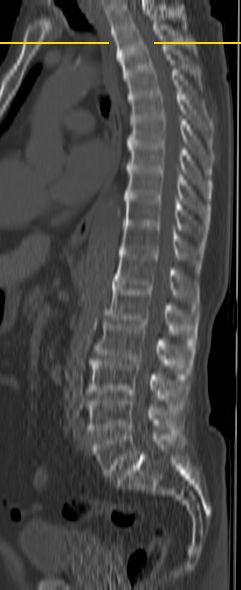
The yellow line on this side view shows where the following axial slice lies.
The slice is at T3.
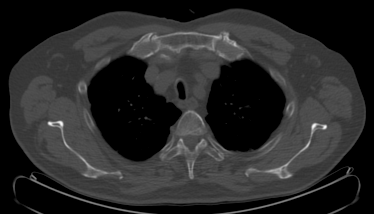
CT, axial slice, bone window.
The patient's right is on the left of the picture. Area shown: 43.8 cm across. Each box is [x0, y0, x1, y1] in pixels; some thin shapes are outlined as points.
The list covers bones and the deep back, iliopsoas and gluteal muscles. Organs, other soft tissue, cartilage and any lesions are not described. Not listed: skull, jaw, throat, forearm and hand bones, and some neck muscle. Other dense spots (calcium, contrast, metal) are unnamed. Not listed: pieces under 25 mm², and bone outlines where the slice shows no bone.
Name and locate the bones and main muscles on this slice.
Labeled structures:
- T3 vertebra: [176, 110, 205, 135] and [184, 149, 199, 178]
- Part of T4: [162, 139, 188, 161] and [195, 139, 222, 160]
- Left 1st rib: [228, 42, 246, 58]
- Left 2nd rib: [270, 71, 285, 85]
- Left 3rd rib: [286, 103, 293, 117]
- Left 4th rib: [254, 136, 279, 157] and [208, 137, 222, 154]
- Right 2nd rib: [95, 59, 108, 69]
- Right 3rd rib: [79, 82, 85, 94]
- Right 4th rib: [84, 110, 94, 131] and [164, 137, 175, 151]
- Sternum: [157, 32, 214, 52]
- Right clavicle: [158, 53, 170, 60]
- Left scapula: outline 314,122 325,124 326,128 317,129 308,146 292,160 289,167 292,172 290,177 281,178 271,172 245,172 248,167 265,169 289,160 307,143
- Right scapula: outline 57,120 63,122 65,141 89,164 108,171 118,170 121,177 116,173 103,173 95,177 83,175 83,161 65,145 60,129 48,124 49,121
- Left deep back muscles: [196, 156, 220, 176]
- Right deep back muscles: [159, 158, 185, 178]